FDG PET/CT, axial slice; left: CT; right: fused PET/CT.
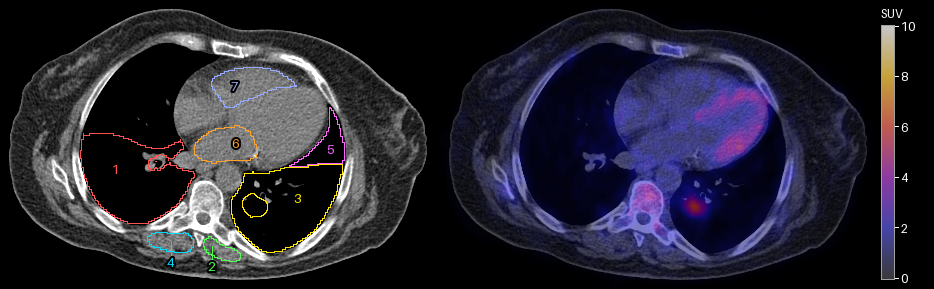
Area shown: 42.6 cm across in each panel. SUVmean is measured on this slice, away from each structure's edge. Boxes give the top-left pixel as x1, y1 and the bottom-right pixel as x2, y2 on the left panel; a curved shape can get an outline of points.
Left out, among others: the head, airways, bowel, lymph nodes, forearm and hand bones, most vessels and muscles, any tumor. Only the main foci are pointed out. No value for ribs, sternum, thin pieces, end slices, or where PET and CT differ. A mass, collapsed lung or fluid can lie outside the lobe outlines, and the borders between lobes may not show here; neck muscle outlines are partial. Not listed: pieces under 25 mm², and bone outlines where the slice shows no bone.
The slice passes through the chest.
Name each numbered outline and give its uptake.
1: lower lobe of the right lung, mean SUV 0.5
2: left paraspinal muscles, mean SUV 1.0
3: lower lobe of the left lung, mean SUV 0.7
4: right paraspinal muscles, mean SUV 0.8
5: upper lobe of the left lung, mean SUV 0.4
6: left atrium, mean SUV 1.4
7: right ventricle, mean SUV 1.3
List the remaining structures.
Middle lobe of the right lung: x1=84 y1=44 x2=216 y2=147; mean SUV 0.5
Heart muscle: outline 291,87 313,90 324,104 324,120 316,137 296,157 283,163 266,163 261,160 261,155 279,153 291,147 308,130 314,120 314,104 302,95 291,95 265,109 235,107 268,91; mean SUV 2.8
Right atrium: x1=174 y1=79 x2=225 y2=132; mean SUV 1.4
Left ventricle: x1=232 y1=96 x2=314 y2=154; mean SUV 2.1
Aorta: x1=215 y1=165 x2=240 y2=191; mean SUV 1.5
Right scapula: x1=52 y1=161 x2=72 y2=197
Sternum: x1=212 y1=41 x2=246 y2=57
Vertebrae (parts of two levels): x1=169 y1=181 x2=231 y2=244 and x1=194 y1=232 x2=203 y2=244; mean SUV 3.1
Right ribs: outline 111,71 113,71 113,74 94,99 81,127 81,115 87,101 97,85 and x1=74 y1=153 x2=86 y2=200 and outline 183,203 186,204 186,210 183,214 176,216 164,227 151,227 151,224 155,221 and x1=97 y1=210 x2=125 y2=232
Left ribs: x1=317 y1=76 x2=337 y2=112 and x1=337 y1=159 x2=351 y2=203 and outline 329,221 331,221 330,226 316,243 299,254 289,255 297,249 298,244 and outline 230,230 235,230 252,247 262,253 263,258 249,254 238,246 232,240
There is a focus of increased uptake in the left lung field, in or next to the lower lobe of the left lung (SUV up to 6.0 here), at x1=243 y1=194 x2=267 y2=216.